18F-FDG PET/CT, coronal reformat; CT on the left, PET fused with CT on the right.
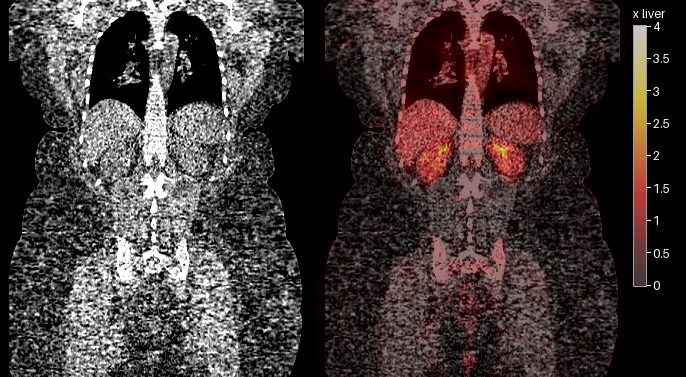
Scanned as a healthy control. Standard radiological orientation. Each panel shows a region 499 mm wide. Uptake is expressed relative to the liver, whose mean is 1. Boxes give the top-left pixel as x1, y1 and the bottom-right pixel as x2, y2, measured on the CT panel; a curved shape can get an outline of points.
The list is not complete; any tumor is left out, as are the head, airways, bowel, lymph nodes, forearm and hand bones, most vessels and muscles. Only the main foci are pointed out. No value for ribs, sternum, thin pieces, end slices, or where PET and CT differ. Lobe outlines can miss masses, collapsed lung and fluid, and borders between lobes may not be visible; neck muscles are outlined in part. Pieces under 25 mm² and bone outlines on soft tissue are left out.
The plane lies in the back part of the trunk.
Left kidney, x1=173 y1=138 x2=207 y2=175, mean uptake 1.6 times the liver's. Right kidney, x1=99 y1=141 x2=134 y2=178, mean uptake 1.5 times the liver's. Liver, x1=83 y1=101 x2=140 y2=168, here 1.1 times the whole liver's mean. Left lower lobe x1=168 y1=54 x2=221 y2=113 and x1=175 y1=63 x2=179 y2=68 and x1=183 y1=67 x2=186 y2=71: mean uptake 0.3 times the liver's. Right lower lobe, x1=89 y1=57 x2=146 y2=121 and x1=132 y1=59 x2=135 y2=61, mean uptake 0.4 times the liver's. The right middle lobe is at x1=100 y1=62 x2=117 y2=64. Left upper lobe, x1=166 y1=12 x2=216 y2=56, mean uptake 0.3 times the liver's. Right upper lobe x1=93 y1=12 x2=148 y2=64: mean uptake 0.3 times the liver's. Spleen, x1=170 y1=104 x2=223 y2=144, mean uptake 0.8 times the liver's. Aorta x1=161 y1=32 x2=178 y2=87: mean uptake 0.9 times the liver's. Left deep back muscles x1=157 y1=185 x2=194 y2=253: mean uptake 0.2 times the liver's. Right deep back muscles, x1=115 y1=195 x2=150 y2=253, mean uptake 0.2 times the liver's. Left gluteus maximus x1=185 y1=248 x2=236 y2=376: mean uptake 0.2 times the liver's. Right gluteus maximus, x1=66 y1=251 x2=123 y2=376, mean uptake 0.2 times the liver's. Right psoas: x1=136 y1=157 x2=140 y2=174. Left ilium x1=175 y1=241 x2=189 y2=278: mean uptake 0.7 times the liver's. The right ilium is at x1=116 y1=238 x2=130 y2=279, mean uptake 0.6 times the liver's. Sacrum outline 153,245 158,254 170,257 170,263 178,268 179,278 173,278 154,254 147,257 145,263 135,270 132,278 127,278 127,268 133,265 136,257 140,258 146,252 151,251 and x1=145 y1=264 x2=159 y2=272: mean uptake 0.6 times the liver's. Left scapula outline 215,0 234,0 231,6 231,15 232,18 238,22 237,33 234,33 232,30 228,7 220,0: mean uptake 0.3 times the liver's. The right scapula is at outline 81,0 96,0 86,4 82,12 81,24 77,27 74,21 74,16 80,9. Vertebrae (parts of 15 levels), x1=141 y1=0 x2=176 y2=11 and x1=149 y1=13 x2=164 y2=22 and x1=152 y1=23 x2=163 y2=34 and x1=155 y1=35 x2=161 y2=46 and x1=153 y1=75 x2=156 y2=77 and x1=150 y1=79 x2=160 y2=90 and x1=147 y1=92 x2=163 y2=103 and x1=145 y1=106 x2=165 y2=118 and x1=143 y1=120 x2=166 y2=134 and x1=143 y1=136 x2=165 y2=152 and x1=143 y1=154 x2=150 y2=165 and x1=159 y1=155 x2=164 y2=166 and x1=140 y1=173 x2=174 y2=197 and x1=143 y1=191 x2=145 y2=196 and x1=163 y1=192 x2=166 y2=197 and x1=150 y1=198 x2=156 y2=212 and x1=151 y1=219 x2=154 y2=228 and x1=152 y1=232 x2=154 y2=243, mean uptake 0.8 times the liver's. Right ribs at x1=127 y1=0 x2=139 y2=6 and x1=110 y1=18 x2=116 y2=21 and x1=97 y1=32 x2=102 y2=37 and x1=91 y1=45 x2=93 y2=49 and x1=89 y1=56 x2=93 y2=61 and x1=87 y1=67 x2=91 y2=72 and x1=85 y1=79 x2=89 y2=86 and x1=86 y1=94 x2=88 y2=103 and x1=82 y1=111 x2=85 y2=119 and x1=80 y1=135 x2=82 y2=141 and x1=83 y1=160 x2=86 y2=166 and x1=96 y1=179 x2=100 y2=182. The left ribs are at x1=177 y1=0 x2=182 y2=5 and x1=166 y1=10 x2=170 y2=14 and x1=197 y1=15 x2=204 y2=20 and x1=210 y1=28 x2=213 y2=31 and x1=216 y1=40 x2=219 y2=44 and x1=218 y1=50 x2=220 y2=56 and x1=219 y1=63 x2=223 y2=69 and x1=221 y1=76 x2=225 y2=84 and x1=221 y1=92 x2=224 y2=99 and x1=224 y1=109 x2=226 y2=115 and x1=226 y1=132 x2=229 y2=140 and x1=223 y1=155 x2=226 y2=162 and x1=209 y1=176 x2=213 y2=179.
On PET there is increased uptake at x1=177 y1=144 x2=191 y2=157, in or next to the left kidney (peak uptake 3.1 times the liver's mean). On PET there is increased uptake at x1=107 y1=155 x2=110 y2=159, x1=118 y1=164 x2=121 y2=166 and x1=121 y1=145 x2=130 y2=154, in or next to the right kidney (brightest of these: peak uptake 2.7 times the liver's mean).